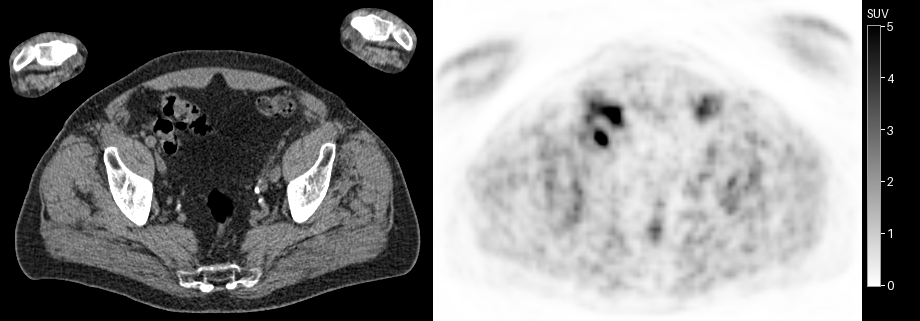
[18F]FDG PET/CT, transverse slice; CT on the left, PET in inverted gray scale on the right.
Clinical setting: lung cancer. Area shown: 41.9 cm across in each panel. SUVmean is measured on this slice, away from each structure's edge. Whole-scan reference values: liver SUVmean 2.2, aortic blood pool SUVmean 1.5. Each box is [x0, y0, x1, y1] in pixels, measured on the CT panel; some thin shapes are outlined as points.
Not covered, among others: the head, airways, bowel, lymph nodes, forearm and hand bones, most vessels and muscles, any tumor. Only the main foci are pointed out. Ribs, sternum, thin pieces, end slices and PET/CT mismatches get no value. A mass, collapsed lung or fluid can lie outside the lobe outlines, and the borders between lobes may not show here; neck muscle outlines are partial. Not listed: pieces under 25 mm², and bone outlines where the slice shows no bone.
Pelvis.
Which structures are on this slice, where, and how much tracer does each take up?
Outlined structures:
Left iliac artery: [256, 153, 276, 192]
Right iliac artery: [145, 136, 155, 146]
Left iliac vein: [265, 163, 279, 189]
Right iliac vein: [156, 153, 165, 172]
Left gluteus maximus: [262, 225, 384, 290]; SUVmean 1.0
Right gluteus maximus: [43, 222, 179, 292]; SUVmean 0.9
Left gluteus medius: [314, 145, 387, 232]; SUVmean 1.1
Right gluteus medius: [42, 151, 95, 226]; SUVmean 1.1
Left gluteus minimus: outline 345,145 355,145 358,150 352,181 335,206 319,213 333,187 339,170 340,151; SUVmean 1.1
Right gluteus minimus: [76, 147, 122, 216]; SUVmean 1.1
Left iliopsoas: [282, 122, 335, 176]; SUVmean 1.2
Right iliopsoas: [100, 127, 152, 176]; SUVmean 1.5
Left ilium: [288, 143, 335, 221]; SUVmean 1.8
Right ilium: [103, 147, 152, 224]; SUVmean 1.8
Sacrum: [179, 265, 261, 292]; SUVmean 0.7
Further areas of uptake in the abdomen or pelvis: [164, 106, 187, 124] and [161, 130, 174, 145]; brightest of these: peak above SUV 5, the top of the scale.